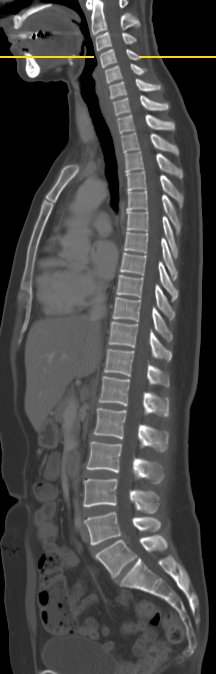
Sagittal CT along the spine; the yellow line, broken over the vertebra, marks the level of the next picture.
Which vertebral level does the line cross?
The line runs through the body of C4.
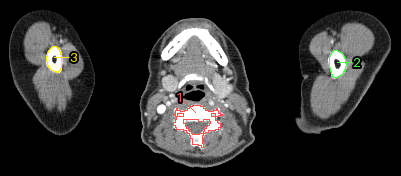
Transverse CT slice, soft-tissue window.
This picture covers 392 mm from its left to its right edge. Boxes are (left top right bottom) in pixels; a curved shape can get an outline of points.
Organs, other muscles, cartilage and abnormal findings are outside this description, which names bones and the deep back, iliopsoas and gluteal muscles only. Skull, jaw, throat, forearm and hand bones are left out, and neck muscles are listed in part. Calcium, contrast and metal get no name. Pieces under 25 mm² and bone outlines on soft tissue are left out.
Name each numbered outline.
1: C4 vertebra
2: left humerus
3: right humerus